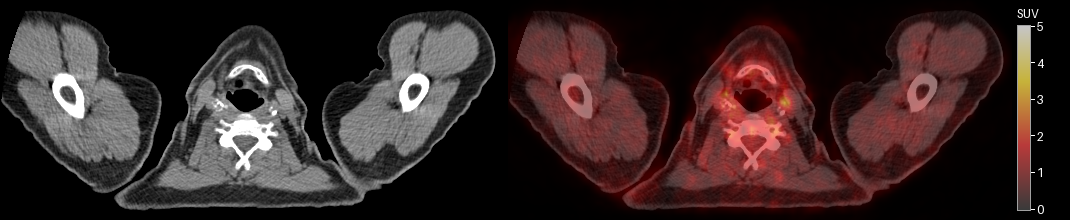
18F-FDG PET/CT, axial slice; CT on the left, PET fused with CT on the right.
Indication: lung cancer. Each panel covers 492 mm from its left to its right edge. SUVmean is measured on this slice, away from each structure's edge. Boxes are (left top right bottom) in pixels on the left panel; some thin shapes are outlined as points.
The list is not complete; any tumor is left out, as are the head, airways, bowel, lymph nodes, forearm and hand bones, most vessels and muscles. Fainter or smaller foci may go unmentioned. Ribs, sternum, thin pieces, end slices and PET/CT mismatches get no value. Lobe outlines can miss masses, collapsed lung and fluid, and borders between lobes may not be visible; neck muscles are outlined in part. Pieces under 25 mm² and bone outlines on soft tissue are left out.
The slice passes through the middle of the neck.
The left paraspinal muscles (part) are at (255 160 263 170). Left humerus, (399 73 428 111), mean SUV 0.8. Right humerus, (52 73 83 118), mean SUV 1.0. Cervical vertebra, (215 120 276 168), mean SUV 1.7.